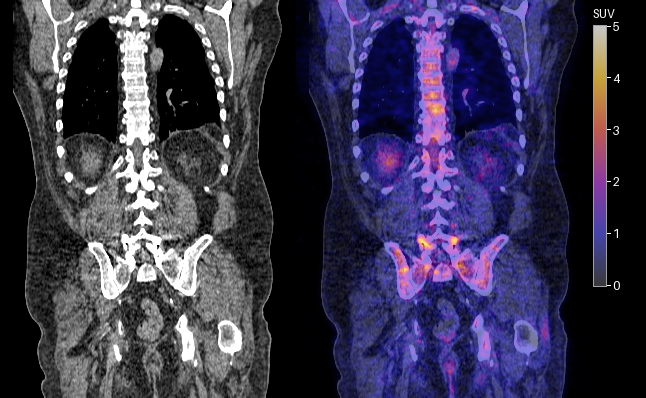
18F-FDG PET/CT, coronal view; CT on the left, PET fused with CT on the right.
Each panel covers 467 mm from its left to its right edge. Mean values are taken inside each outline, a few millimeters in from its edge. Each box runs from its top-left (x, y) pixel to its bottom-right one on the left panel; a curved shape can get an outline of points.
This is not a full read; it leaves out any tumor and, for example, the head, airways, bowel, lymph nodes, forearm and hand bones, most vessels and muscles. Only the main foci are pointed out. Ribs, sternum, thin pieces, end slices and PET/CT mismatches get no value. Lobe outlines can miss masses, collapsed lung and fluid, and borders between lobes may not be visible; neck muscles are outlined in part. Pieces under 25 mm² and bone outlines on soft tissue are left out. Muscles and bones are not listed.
The plane lies in the back part of the trunk.
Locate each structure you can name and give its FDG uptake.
Outlined structures:
Left kidney: (181, 161) to (197, 170)
Right kidney: (80, 150) to (101, 175)
Left lower lobe: (155, 36) to (219, 138); SUVmean about 0.6
Right lower lobe: (62, 41) to (116, 140); SUVmean about 0.5
Left upper lobe: (156, 15) to (204, 61); SUVmean about 0.5
Right upper lobe: (78, 19) to (116, 50); SUVmean about 0.6
Aorta: (149, 47) to (163, 70)
A focus of increased uptake lies in the pelvis, right of the midline, next to the spine, at (123, 240) to (130, 245); peak SUV 4.3 in this picture. At the edge of a vertebra, degenerative change or muscle can take up FDG; infection, inflammation or a tumor can look the same.